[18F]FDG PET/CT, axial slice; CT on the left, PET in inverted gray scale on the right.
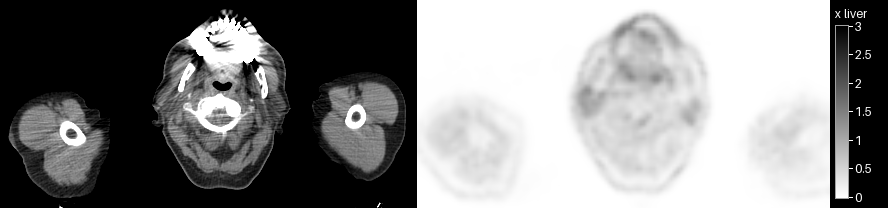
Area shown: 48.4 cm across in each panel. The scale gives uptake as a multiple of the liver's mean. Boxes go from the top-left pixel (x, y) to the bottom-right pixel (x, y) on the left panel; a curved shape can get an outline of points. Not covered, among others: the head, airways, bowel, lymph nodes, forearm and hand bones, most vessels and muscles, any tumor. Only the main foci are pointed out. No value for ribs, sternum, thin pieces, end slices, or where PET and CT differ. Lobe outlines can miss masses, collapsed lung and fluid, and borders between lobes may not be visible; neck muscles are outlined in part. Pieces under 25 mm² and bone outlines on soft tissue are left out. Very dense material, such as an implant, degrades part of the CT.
Level of the upper cervical spine.
Left humerus, (346, 104) to (365, 128), mean uptake 0.2 times the liver's. Right humerus, (60, 121) to (84, 145), mean uptake 0.3 times the liver's. Cervical vertebrae (parts of two levels) at outline (218, 94) (239, 106) (238, 119) (231, 128) (222, 132) (205, 127) (194, 113) (184, 108) (187, 103) (195, 112) (202, 99) and (212, 98) to (227, 108).
A focus of increased uptake lies at the level of the upper neck, over 4 cm in front of the spine, at (201, 27) to (210, 33); peak uptake 1.5 times the liver's mean.